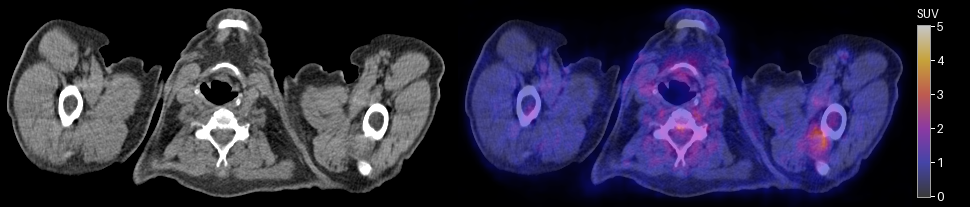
18F-FDG PET/CT, axial slice; CT on the left, PET fused with CT on the right.
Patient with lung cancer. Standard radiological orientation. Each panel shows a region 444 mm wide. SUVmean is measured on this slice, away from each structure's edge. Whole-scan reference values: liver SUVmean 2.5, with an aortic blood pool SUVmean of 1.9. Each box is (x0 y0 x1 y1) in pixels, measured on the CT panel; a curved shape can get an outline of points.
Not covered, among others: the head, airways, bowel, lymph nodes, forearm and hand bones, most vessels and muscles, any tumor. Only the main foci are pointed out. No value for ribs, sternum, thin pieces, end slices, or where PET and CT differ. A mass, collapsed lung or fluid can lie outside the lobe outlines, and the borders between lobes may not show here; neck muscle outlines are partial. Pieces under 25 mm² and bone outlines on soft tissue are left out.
Level of the middle cervical spine.
Outlined structures:
Left deep back muscles (part): (230 145 251 168); SUVmean 1.5
Right deep back muscles (part): (185 145 212 168); SUVmean 1.3
Left humerus: (363 102 387 138); SUVmean 1.4
Right humerus: (59 85 82 125); SUVmean 1.2
Left scapula: (360 163 370 173)
Cervical vertebrae (parts of two levels): (215 108 232 119) and outline 212,117 219,123 235,119 238,126 249,125 248,136 236,139 224,154 226,164 222,159 216,165 221,156 218,149 209,139 196,136 196,131 202,128 195,123 204,126